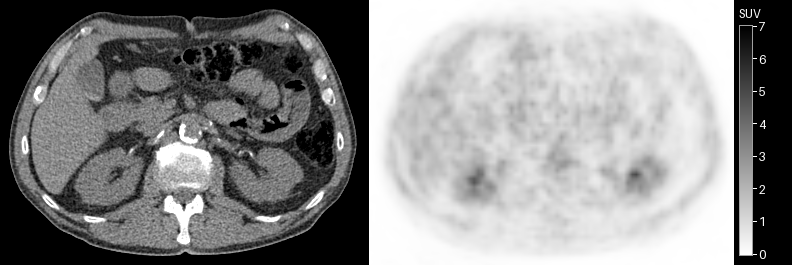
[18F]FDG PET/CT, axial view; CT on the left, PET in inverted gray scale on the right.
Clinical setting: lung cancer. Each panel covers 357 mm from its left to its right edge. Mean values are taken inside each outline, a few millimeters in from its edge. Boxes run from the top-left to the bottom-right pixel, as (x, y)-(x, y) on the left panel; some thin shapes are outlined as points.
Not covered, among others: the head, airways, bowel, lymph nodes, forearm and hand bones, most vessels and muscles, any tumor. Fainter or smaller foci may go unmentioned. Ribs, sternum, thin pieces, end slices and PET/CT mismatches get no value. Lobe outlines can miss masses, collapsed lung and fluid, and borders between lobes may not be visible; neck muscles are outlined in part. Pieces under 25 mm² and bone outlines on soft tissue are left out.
Abdomen.
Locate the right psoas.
At (144, 169)-(155, 196).
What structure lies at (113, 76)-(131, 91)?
Stomach.
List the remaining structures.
Gallbladder: (76, 59)-(103, 99); SUVmean 1.3
Left ribs: (322, 92)-(334, 104) and (338, 132)-(343, 148) and (307, 191)-(323, 207) and (258, 216)-(280, 221)
Inferior vena cava: (144, 123)-(164, 135)
Left deep back muscles: (193, 208)-(263, 245); SUVmean 0.7
Aorta: (179, 119)-(201, 141); SUVmean 1.5
Vertebrae (parts of two levels): (158, 143)-(211, 173) and (179, 182)-(200, 187) and (195, 194)-(203, 213) and (164, 196)-(172, 210) and (170, 202)-(197, 242); SUVmean 1.8
Liver: (31, 40)-(104, 193); SUVmean 1.7
Right kidney: (75, 149)-(141, 204); SUVmean 2.3
Left psoas: (213, 159)-(221, 193)
Right deep back muscles: (99, 209)-(175, 245); SUVmean 0.7
Pancreas: (133, 97)-(172, 128); SUVmean 1.9
Left kidney: (232, 148)-(303, 201); SUVmean 2.2
Right ribs: (35, 86)-(41, 101) and (22, 136)-(27, 151) and (42, 194)-(57, 207) and (84, 216)-(103, 221)
On PET there is increased uptake at (262, 172)-(270, 177), in or next to the left kidney (peak SUV 5.0 in this picture). Increased uptake in or close to the right kidney lies at (102, 177)-(108, 184); peak SUV 4.6 in this picture.